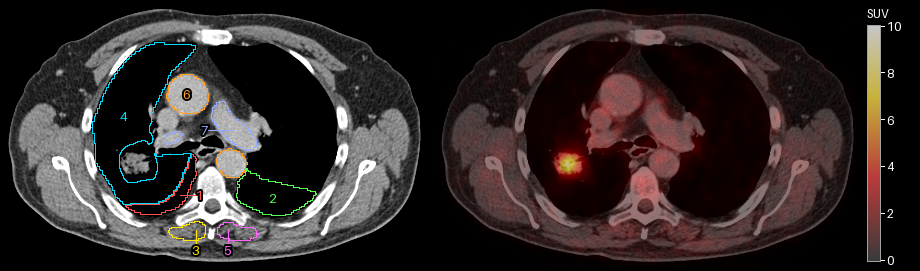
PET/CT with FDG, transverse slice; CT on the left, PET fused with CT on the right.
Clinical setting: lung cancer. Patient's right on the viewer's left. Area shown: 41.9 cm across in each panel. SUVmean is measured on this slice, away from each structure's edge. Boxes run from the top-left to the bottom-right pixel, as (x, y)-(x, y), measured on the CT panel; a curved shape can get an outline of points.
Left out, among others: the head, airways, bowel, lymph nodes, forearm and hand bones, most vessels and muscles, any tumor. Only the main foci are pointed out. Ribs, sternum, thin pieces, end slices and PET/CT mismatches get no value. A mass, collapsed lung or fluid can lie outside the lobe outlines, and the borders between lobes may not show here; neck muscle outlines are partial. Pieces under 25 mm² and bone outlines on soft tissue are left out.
Chest.
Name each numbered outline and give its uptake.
1: lower lobe of the right lung
2: lower lobe of the left lung, mean SUV 0.4
3: right paraspinal muscles, mean SUV 1.3
4: upper lobe of the right lung, mean SUV 0.5
5: left paraspinal muscles, mean SUV 1.1
6: aorta, mean SUV 1.5
7: pulmonary artery, mean SUV 1.4
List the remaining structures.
Upper lobe of the left lung: (209, 44)-(336, 192); mean SUV 0.4
Left scapula: outline (365, 160) (373, 161) (373, 168) (360, 177) (356, 191) (348, 204) (330, 220) (326, 231) (322, 233) (328, 218) (336, 213) (352, 194) (359, 166)
Right scapula: outline (57, 156) (67, 161) (70, 179) (76, 191) (96, 210) (104, 227) (100, 226) (93, 210) (75, 194) (67, 173) (53, 165) (52, 159)
Sternum: (200, 30)-(230, 44)
Vertebrae (parts of two levels): outline (207, 169) (214, 169) (222, 176) (225, 206) (245, 218) (243, 225) (231, 218) (209, 223) (200, 217) (178, 225) (180, 216) (193, 212) (200, 205) (198, 176) and (209, 229)-(212, 238); mean SUV 2.0
Right ribs: (109, 47)-(134, 75) and (83, 110)-(91, 132) and (85, 151)-(96, 178) and (185, 195)-(196, 209) and outline (103, 196) (113, 199) (120, 207) (128, 211) (134, 221) (145, 224) (135, 226) (123, 220) (108, 206)
Left ribs: (291, 51)-(313, 73) and (337, 107)-(345, 129) and (336, 145)-(347, 166) and outline (329, 185) (333, 185) (332, 190) (315, 214) (293, 226) (280, 226) (279, 224) (298, 221) (302, 218) (306, 208) and (228, 195)-(249, 217)
There is a focus of increased uptake in the right lung field, in or next to the upper lobe of the right lung (SUV up to 8.2 here), at (124, 152)-(148, 175).